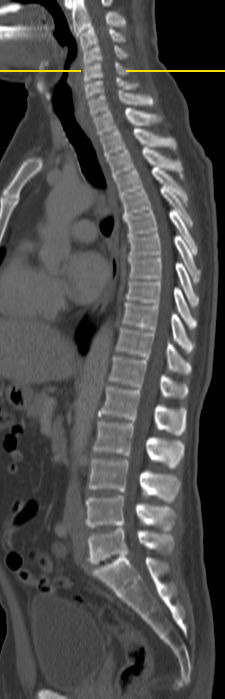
The yellow line on this side view shows where the following axial slice lies.
The slice is at C5.
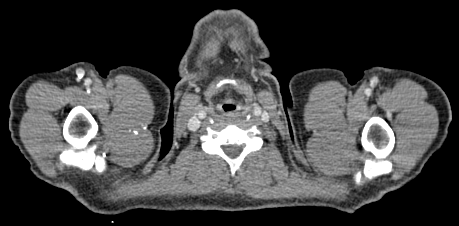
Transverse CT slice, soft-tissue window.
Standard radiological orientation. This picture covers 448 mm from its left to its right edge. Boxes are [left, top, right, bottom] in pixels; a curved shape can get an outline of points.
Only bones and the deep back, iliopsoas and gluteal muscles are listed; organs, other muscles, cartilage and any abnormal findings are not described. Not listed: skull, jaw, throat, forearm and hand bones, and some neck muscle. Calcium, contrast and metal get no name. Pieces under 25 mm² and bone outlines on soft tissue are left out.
On this slice:
- C5: [202, 126, 262, 173]
- Left clavicle: [355, 174, 359, 181]
- Right clavicle: [95, 155, 104, 170]
- Left humerus: [362, 117, 394, 161]
- Right humerus: [63, 106, 97, 150]
- Left scapula: [364, 159, 391, 177]
- Right scapula: [60, 145, 95, 169]